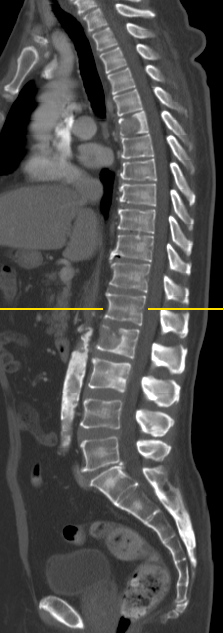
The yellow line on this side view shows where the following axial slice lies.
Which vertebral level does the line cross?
Level: L1.
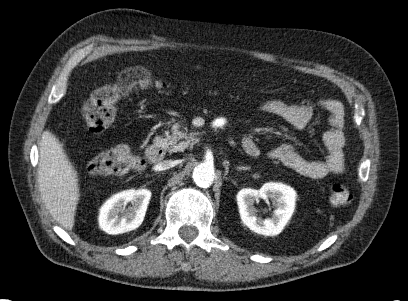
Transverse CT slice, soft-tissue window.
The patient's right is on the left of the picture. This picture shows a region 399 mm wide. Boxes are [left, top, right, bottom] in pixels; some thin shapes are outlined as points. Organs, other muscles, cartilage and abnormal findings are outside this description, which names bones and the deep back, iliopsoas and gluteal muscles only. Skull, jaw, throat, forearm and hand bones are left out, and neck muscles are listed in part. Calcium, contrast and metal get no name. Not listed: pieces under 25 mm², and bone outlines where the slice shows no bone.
Structures:
L1 vertebra: [151, 189, 227, 251]
Left 10th rib: [359, 160, 368, 180]
Left 11th rib: [319, 237, 336, 249]
Left 12th rib: [251, 255, 270, 262]
Right 9th rib: [49, 87, 62, 102]
Right 10th rib: [31, 146, 36, 165]
Right 11th rib: [54, 227, 73, 243]
Right 12th rib: [117, 246, 136, 254]
Left deep back muscles: [192, 250, 264, 279]
Right deep back muscles: [102, 247, 181, 274]